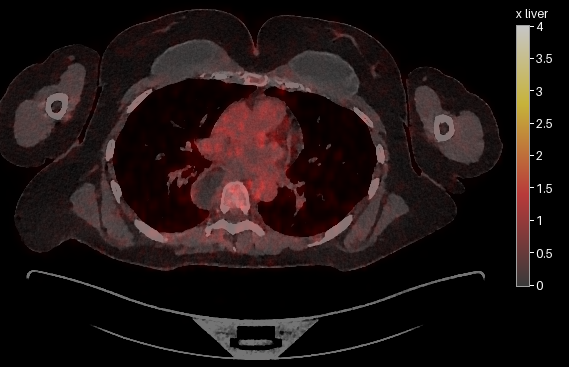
FDG PET/CT, transverse slice; PET fused with CT.
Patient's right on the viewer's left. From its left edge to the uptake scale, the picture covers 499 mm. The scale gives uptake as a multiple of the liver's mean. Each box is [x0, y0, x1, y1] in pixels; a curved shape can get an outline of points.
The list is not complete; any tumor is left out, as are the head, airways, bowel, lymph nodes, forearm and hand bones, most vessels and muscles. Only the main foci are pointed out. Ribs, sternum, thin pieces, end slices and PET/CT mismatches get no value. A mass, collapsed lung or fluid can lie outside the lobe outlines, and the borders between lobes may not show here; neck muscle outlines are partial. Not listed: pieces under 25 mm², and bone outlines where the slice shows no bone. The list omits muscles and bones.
The slice passes through the chest.
[{"structure": "left lower lobe", "location": "[259, 172, 367, 237]", "uptake": "mean uptake 0.3 times the liver's"}, {"structure": "right lower lobe", "location": "[118, 161, 208, 232]", "uptake": "mean uptake 0.2 times the liver's"}, {"structure": "right middle lobe", "location": "[113, 109, 211, 178]", "uptake": "mean uptake 0.1 times the liver's"}, {"structure": "left upper lobe", "location": "[267, 87, 377, 187]", "uptake": "mean uptake 0.2 times the liver's"}, {"structure": "right upper lobe", "location": "[133, 79, 254, 126]", "uptake": "mean uptake 0.1 times the liver's"}, {"structure": "left atrium", "location": "[226, 145, 280, 172]", "uptake": "mean uptake 0.6 times the liver's"}, {"structure": "aorta", "location": "[224, 109, 257, 141] and [250, 178, 277, 201]", "uptake": "mean uptake 0.9 times the liver's"}, {"structure": "junction of the right ventricular outflow tract and the main pulmonary artery", "location": "[255, 97, 285, 127]", "uptake": "mean uptake 0.8 times the liver's"}]